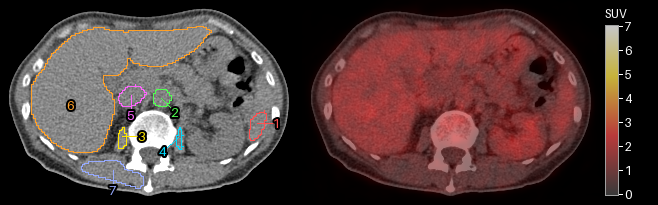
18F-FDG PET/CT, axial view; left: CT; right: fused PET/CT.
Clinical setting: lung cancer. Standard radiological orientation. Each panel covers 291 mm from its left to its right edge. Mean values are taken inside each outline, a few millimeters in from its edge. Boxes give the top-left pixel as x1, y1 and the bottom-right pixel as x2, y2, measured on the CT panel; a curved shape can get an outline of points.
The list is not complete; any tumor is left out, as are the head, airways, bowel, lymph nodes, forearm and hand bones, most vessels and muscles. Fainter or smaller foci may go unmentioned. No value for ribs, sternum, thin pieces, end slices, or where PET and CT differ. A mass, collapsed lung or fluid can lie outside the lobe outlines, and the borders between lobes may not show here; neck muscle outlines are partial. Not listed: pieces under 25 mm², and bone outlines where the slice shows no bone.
Abdominal level.
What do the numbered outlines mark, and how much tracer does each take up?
1: spleen, SUVmean 1.8
2: aorta, SUVmean 1.6
3: right psoas
4: left psoas
5: inferior vena cava, SUVmean 1.5
6: liver, SUVmean 1.8
7: right deep back muscles, SUVmean 0.8
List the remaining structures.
Gallbladder: x1=104 y1=76 x2=109 y2=82
Left kidney: x1=187 y1=112 x2=243 y2=159; SUVmean 2.0
Pancreas: outline 173,64 189,67 211,84 217,103 198,102 190,97 169,72 161,72 149,83 138,82 133,77 139,69 160,67 163,70; SUVmean 1.4
Stomach: x1=193 y1=38 x2=232 y2=78; SUVmean 1.7
Left deep back muscles: x1=156 y1=163 x2=217 y2=188; SUVmean 0.7
Vertebrae (parts of two levels): x1=127 y1=110 x2=175 y2=169 and x1=135 y1=163 x2=144 y2=169 and x1=155 y1=164 x2=164 y2=171 and x1=145 y1=181 x2=151 y2=191; SUVmean 1.9
Right ribs: x1=33 y1=59 x2=41 y2=69 and x1=24 y1=75 x2=29 y2=85 and x1=22 y1=103 x2=29 y2=117 and x1=41 y1=136 x2=52 y2=148 and x1=68 y1=153 x2=75 y2=159
Left ribs: x1=252 y1=52 x2=261 y2=63 and x1=267 y1=72 x2=274 y2=83 and x1=272 y1=107 x2=278 y2=120 and x1=245 y1=143 x2=257 y2=154 and x1=221 y1=158 x2=231 y2=163